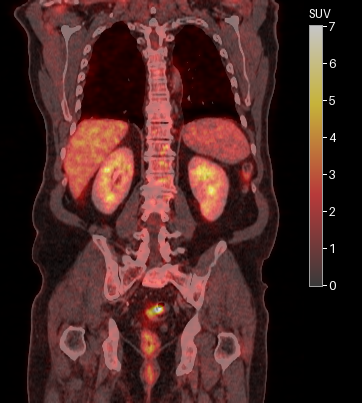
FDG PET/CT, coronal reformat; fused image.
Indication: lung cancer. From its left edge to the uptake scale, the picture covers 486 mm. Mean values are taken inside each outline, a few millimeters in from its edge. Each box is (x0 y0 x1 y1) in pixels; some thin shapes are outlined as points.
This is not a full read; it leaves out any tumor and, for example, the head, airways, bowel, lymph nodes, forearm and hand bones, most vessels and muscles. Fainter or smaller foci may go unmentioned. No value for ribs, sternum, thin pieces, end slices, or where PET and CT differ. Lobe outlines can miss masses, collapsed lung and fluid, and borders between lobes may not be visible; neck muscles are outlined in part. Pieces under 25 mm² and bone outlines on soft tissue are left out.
The plane lies in the back part of the trunk.
Left kidney (188 156 228 220): SUVmean about 3.1. Right kidney (91 148 133 213): SUVmean about 3.0. Liver, (63 120 128 200), SUVmean about 3.0. Left lower lobe, (173 36 240 123), SUVmean about 0.6. Right lower lobe, (80 41 144 126), SUVmean about 0.6. Left upper lobe: (178 24 213 46). Right upper lobe, (88 22 134 72), SUVmean about 0.7. Spleen, (181 118 249 162), SUVmean about 2.1. Aorta: (171 67 181 93). Left deep back muscles (157 0 175 21): SUVmean about 1.0. Right deep back muscles (131 0 149 23): SUVmean about 1.2. The left gluteus maximus is at (245 326 251 342). Right gluteus maximus (51 287 61 316): SUVmean about 0.8. Left gluteus medius (208 251 251 331): SUVmean about 0.7. The right gluteus medius is at (59 240 101 327), SUVmean about 0.7. The left gluteus minimus is at (208 322 210 325). The left psoas is at (173 191 193 237), SUVmean about 0.7. The left iliopsoas is at (194 257 207 273), SUVmean about 0.7. The right psoas is at (117 184 138 235), SUVmean about 0.8. Left hip bone, outline 222,240 225,242 224,252 216,265 211,268 210,275 207,277 203,287 203,299 197,313 200,329 193,337 195,347 193,365 187,374 178,376 176,369 180,363 182,353 181,336 186,324 196,312 195,307 187,301 190,283 194,274 197,277 201,277 208,273 208,268 214,260 216,247, SUVmean about 1.4. The right ilium is at (92 234 118 299), SUVmean about 1.6. Right hip bone (102 317 120 370): SUVmean about 1.5. The sacrum is at (118 257 189 297), SUVmean about 1.7. Right clavicle: (64 0 77 3). Left femur, (214 332 239 370), SUVmean about 0.8. Right femur, (60 326 84 359), SUVmean about 0.7. Left scapula, outline 233,13 238,17 237,29 244,58 244,72 249,82 249,104 247,106 245,97 248,91 248,82 244,76 243,58 239,48 238,37 233,26 228,21 225,21 226,17 230,17, SUVmean about 0.5. Right scapula outline 62,24 67,24 68,26 79,26 78,29 76,29 67,39 67,59 63,79 63,91 67,110 70,114 69,121 67,121 65,119 65,116 63,115 61,104 63,96 62,77 67,55 65,39 61,31 and (40 0 60 6): SUVmean about 0.7. The vertebrae (parts of 17 levels) are at (150 7 154 12) and (148 19 158 25) and (156 21 172 35) and (135 22 149 35) and (145 36 163 51) and (147 51 164 66) and (148 66 165 80) and (148 81 167 93) and (147 96 169 108) and (147 109 171 123) and (147 124 171 138) and (145 141 171 155) and (145 157 172 171) and (143 174 175 190) and (141 191 172 209) and (142 208 167 220) and (159 227 178 245) and (134 229 147 241) and (126 242 148 258) and (159 242 182 258), SUVmean about 2.1. Right ribs: (128 22 134 29) and (92 28 102 36) and (137 37 143 42) and (84 45 89 53) and (143 51 146 57) and (81 60 86 68) and (77 73 83 81) and (76 86 81 96) and (75 101 80 111) and (70 124 74 134) and (60 148 64 158) and (62 178 64 185). The left ribs are at outline 185,17 187,19 200,19 201,21 207,24 207,27 205,25 201,25 200,23 195,23 194,21 176,23 175,25 175,22 179,19 184,19 and (165 36 172 40) and (214 36 221 44) and (164 47 166 55) and (220 51 226 59) and (227 64 233 74) and (231 79 236 87) and (235 94 240 104) and (241 116 246 126) and (252 144 254 155) and (252 186 254 192).
On PET there is increased uptake at (195 167 211 179) and (208 186 213 194), in or next to the left kidney (highest among them: peak SUV 5.8 in this picture). On PET there is increased uptake at (104 167 109 171) and (107 193 113 200), in or next to the right kidney (brightest of these: peak SUV 5.8 in this picture).
There is increased uptake outside the named organs at (148 306 161 314) (peak over SUV 7, where the scale ends).